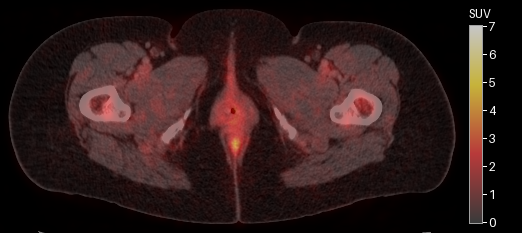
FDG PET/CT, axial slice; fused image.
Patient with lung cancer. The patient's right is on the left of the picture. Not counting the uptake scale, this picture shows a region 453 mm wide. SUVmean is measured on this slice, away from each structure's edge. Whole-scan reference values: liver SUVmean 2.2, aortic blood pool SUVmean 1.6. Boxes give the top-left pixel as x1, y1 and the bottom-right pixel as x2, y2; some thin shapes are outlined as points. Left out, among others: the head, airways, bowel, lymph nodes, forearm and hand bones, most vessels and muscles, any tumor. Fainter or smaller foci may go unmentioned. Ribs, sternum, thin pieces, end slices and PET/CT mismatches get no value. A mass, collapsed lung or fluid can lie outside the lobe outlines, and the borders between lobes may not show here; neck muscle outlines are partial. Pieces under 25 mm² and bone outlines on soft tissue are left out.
Pelvic level.
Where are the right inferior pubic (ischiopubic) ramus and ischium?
At x1=162 y1=110 x2=189 y2=143.
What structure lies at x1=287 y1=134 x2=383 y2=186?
Left gluteus maximus, SUVmean 0.5.
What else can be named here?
Right gluteus maximus: x1=83 y1=131 x2=184 y2=186; SUVmean 0.6
Left inferior pubic (ischiopubic) ramus and ischium: x1=274 y1=108 x2=295 y2=138
Left femur: x1=331 y1=89 x2=381 y2=124; SUVmean 1.4
Right femur: x1=79 y1=85 x2=129 y2=121; SUVmean 1.3